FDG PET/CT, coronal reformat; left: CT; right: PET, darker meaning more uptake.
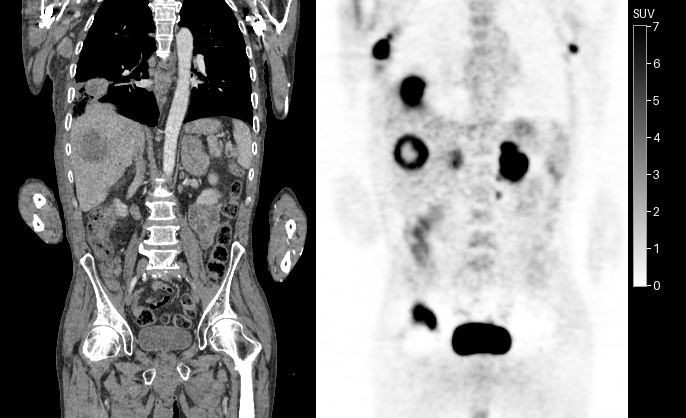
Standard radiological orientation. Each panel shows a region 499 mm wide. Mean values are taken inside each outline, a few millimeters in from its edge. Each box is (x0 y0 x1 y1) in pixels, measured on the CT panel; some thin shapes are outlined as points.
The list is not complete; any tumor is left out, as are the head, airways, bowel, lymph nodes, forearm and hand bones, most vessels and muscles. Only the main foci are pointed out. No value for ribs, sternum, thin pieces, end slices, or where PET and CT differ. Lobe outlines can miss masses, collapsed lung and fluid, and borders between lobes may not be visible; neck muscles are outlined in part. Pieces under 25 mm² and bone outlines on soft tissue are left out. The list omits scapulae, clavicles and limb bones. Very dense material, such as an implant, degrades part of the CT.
The plane lies in the middle of the trunk.
Left kidney: (196 188 220 205) and (207 173 217 184). Right kidney at (113 199 126 216). The liver is at (70 103 140 210), SUVmean 1.5. Left lower lobe (183 59 251 124) and (194 51 199 53): SUVmean 0.3. The right lower lobe is at (82 39 157 125) and (73 86 86 114) and (136 64 147 78), SUVmean 0.5. The right middle lobe is at (76 72 88 89). Left upper lobe (179 0 248 73): SUVmean 0.3. Right upper lobe, (76 0 154 72), SUVmean 0.4. Spleen (232 119 251 168) and (206 135 220 155): SUVmean 1.5. The stomach is at (185 118 220 133), SUVmean 2.6. Aorta (163 27 192 174): SUVmean 1.4. Left iliac or femoral artery at (186 278 194 287). Right iliac or femoral artery: (129 276 137 291). Left iliac or femoral vein at (175 261 185 276) and (191 288 198 302). Right iliac or femoral vein, (136 257 146 274) and (124 292 131 305), SUVmean 0.8. Inferior vena cava: (136 132 143 151) and (136 163 144 180). Portal and splenic vein at (226 141 231 150). Pulmonary artery at (197 56 204 69). Left gluteus medius, (238 256 266 330), SUVmean 0.7. The right gluteus medius is at (63 272 82 339), SUVmean 0.4. The left gluteus minimus is at outline 233,277 236,278 238,283 243,309 254,325 255,330 253,332 247,328 233,309 232,301 230,300 230,280, SUVmean 0.6. Right gluteus minimus (79 276 95 329): SUVmean 0.2. Left iliopsoas, outline 183,222 187,223 196,246 199,248 206,281 209,284 218,282 223,276 226,267 228,267 227,273 217,291 205,305 200,300 200,295 197,292 186,261 182,236 and (232 366 235 371), SUVmean 0.7. Right iliopsoas (101 283 123 313) and (93 365 101 378): SUVmean 0.3. Right psoas, (122 237 135 282), SUVmean 0.8. Left hip bone, outline 235,241 243,248 229,280 228,303 229,309 235,315 235,321 222,322 207,330 205,333 205,345 200,349 199,340 197,339 197,325 200,323 205,308 218,292 228,273 230,250 232,249 232,243 and (176 362 189 379), SUVmean 0.3. Right hip bone outline 88,252 93,258 95,277 103,292 115,311 128,325 132,337 130,354 124,352 124,342 121,338 109,330 94,328 96,326 94,321 98,311 96,292 90,277 80,262 80,259 and (143 368 154 384): SUVmean 0.8 outside the focus. The vertebrae (parts of 9 levels) are at (153 0 175 5) and (155 6 175 20) and (155 21 173 35) and (157 38 171 52) and (157 53 168 58) and (155 178 163 183) and (154 185 170 195) and (145 201 174 219) and (144 226 178 244) and (139 244 177 268), SUVmean 1.5. The right ribs are at (149 3 153 10) and (84 15 93 29) and (75 41 81 53) and (70 64 75 76) and (68 87 73 101) and (65 113 70 129) and (65 143 69 154) and (68 171 72 181). The left ribs are at (225 0 235 10) and (175 1 181 12) and (238 21 245 33) and (246 46 250 57) and (249 68 254 80) and (251 93 256 108) and (253 116 258 131) and (252 141 256 153) and (249 168 252 179).
An area of increased uptake lies in the chest, right of the midline, next to the right lower lobe and the liver, covering (78 73 111 109); peak above SUV 7, the top of the scale. Focal uptake in the right hip bone, at (96 303 120 329): peak above SUV 7, the top of the scale. Focal uptake in the chest, right of the midline, at (55 28 80 60): peak above SUV 7, the top of the scale. A focus of increased uptake lies in the chest, left of the midline, next to a left rib, at (252 43 262 53); peak above SUV 7, the top of the scale. There is a focus of increased uptake in the chest, right of the midline (peak SUV 3.5 in this picture), at (59 64 66 70). There is a focus of increased uptake at the level of the chest, 20 cm right of the midline (peak SUV 3.4 in this picture), at (38 0 43 22).
There is increased uptake outside the named organs at (97 227 107 245) (peak SUV 5.2 in this picture). Uptake is also increased at (135 322 195 354), (181 141 212 182), (77 134 112 169), (135 151 145 167) and (105 220 112 228) (highest among them: peak above SUV 7, the top of the scale).